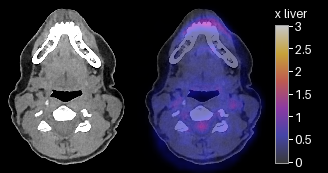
18F-FDG PET/CT, axial view; left: CT; right: fused PET/CT.
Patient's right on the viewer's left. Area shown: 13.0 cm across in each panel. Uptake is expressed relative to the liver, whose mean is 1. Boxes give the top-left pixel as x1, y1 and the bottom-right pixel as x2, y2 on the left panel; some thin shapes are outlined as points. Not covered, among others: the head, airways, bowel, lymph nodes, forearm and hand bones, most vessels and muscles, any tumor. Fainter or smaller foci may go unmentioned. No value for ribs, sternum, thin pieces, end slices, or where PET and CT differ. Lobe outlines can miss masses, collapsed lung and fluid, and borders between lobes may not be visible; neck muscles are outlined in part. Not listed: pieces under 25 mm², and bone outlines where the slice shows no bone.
Level of the middle cervical spine.
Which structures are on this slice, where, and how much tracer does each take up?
Anatomy and uptake:
Cervical vertebrae (parts of two levels): x1=54 y1=106 x2=73 y2=120 and x1=83 y1=109 x2=91 y2=116 and x1=78 y1=120 x2=87 y2=127 and x1=38 y1=121 x2=51 y2=130 and x1=77 y1=123 x2=90 y2=131